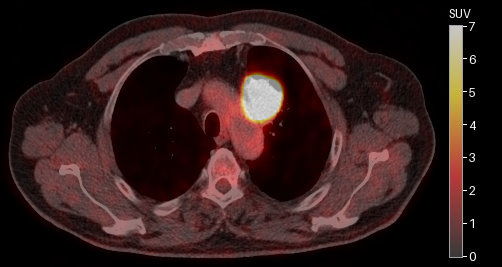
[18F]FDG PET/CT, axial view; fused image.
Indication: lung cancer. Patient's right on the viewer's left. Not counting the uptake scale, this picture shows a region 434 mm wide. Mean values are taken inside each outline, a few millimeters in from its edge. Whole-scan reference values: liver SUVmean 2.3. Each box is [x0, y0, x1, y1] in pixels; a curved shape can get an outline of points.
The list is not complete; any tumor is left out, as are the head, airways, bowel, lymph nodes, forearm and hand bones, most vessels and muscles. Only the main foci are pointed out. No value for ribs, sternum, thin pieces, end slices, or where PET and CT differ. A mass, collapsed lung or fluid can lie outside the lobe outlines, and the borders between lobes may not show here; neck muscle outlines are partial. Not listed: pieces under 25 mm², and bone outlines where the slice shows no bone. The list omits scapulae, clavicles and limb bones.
Thoracic level.
[{"structure": "left lower lobe", "location": "[264, 173, 317, 199]"}, {"structure": "left upper lobe", "location": "[248, 46, 329, 192]", "uptake": "SUVmean about 0.5, well below the liver"}, {"structure": "right upper lobe", "location": "[111, 57, 214, 199]", "uptake": "SUVmean about 0.3, well below the liver"}, {"structure": "aorta", "location": "[204, 82, 263, 158]", "uptake": "SUVmean about 1.8, below the liver"}, {"structure": "left deep back muscles", "location": "[228, 200, 261, 224]", "uptake": "SUVmean about 0.6"}, {"structure": "right deep back muscles", "location": "[184, 200, 218, 227]", "uptake": "SUVmean about 0.7"}, {"structure": "sternum", "location": "[192, 32, 228, 54]"}, {"structure": "vertebra", "location": "[201, 151, 243, 207]", "uptake": "SUVmean about 1.7"}, {"structure": "right ribs", "location": "outline 161,45 163,45 158,55 150,56 129,72 113,103 110,118 104,119 105,109 121,77 133,63 and [116, 179, 138, 201] and [155, 197, 178, 215]"}, {"structure": "left ribs", "location": "outline 258,34 275,40 298,57 314,81 286,51 251,44 253,39 259,37 and [332, 131, 341, 168] and outline 324,186 327,186 326,193 314,205 303,210 293,210 308,196 311,196"}]
There is a focus of increased uptake in the chest, left of the midline, next to the left upper lobe and the aorta (peak over SUV 7, where the scale ends), at [241, 72, 283, 123].